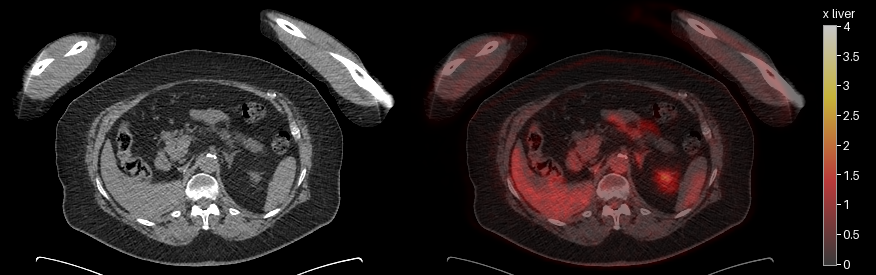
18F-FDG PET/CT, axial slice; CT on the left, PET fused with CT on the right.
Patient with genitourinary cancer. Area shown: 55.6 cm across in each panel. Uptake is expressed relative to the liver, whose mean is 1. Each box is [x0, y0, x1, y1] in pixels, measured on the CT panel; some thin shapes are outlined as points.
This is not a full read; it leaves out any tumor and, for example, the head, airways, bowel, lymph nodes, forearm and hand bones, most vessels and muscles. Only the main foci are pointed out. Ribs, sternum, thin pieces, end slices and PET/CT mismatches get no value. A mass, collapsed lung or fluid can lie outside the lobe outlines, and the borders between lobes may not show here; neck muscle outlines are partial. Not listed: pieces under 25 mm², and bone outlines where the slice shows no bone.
Abdomen.
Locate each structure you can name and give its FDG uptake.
The left adrenal is at [223, 153, 234, 168]. Liver, [100, 142, 182, 220], here 1.0 times the whole liver's mean. The pancreas is at [208, 127, 262, 154] and [161, 123, 200, 160], about 0.5 x liver. Spleen: [261, 156, 295, 211]. Aorta, [198, 155, 217, 173], about 0.9 x liver. IVC at [179, 167, 184, 172]. Portal or splenic vein at [181, 136, 195, 148]. Left paraspinal muscles, [210, 213, 258, 238], about 0.3 x liver. Right paraspinal muscles, [154, 218, 201, 242], about 0.2 x liver. Vertebrae (parts of two levels) [188, 174, 216, 198] and [210, 205, 218, 213] and [192, 206, 196, 213] and outline 208,208 213,208 216,213 210,212 208,214 207,228 205,229 203,227 204,221 202,216 197,213 194,215 194,212 197,209 201,209 203,211: about 0.6 x liver. Right ribs at [96, 178, 107, 198] and [172, 211, 180, 216] and [138, 219, 153, 224]. The left ribs are at [292, 128, 299, 138] and [298, 169, 305, 185] and [264, 209, 279, 217] and [229, 209, 238, 213].